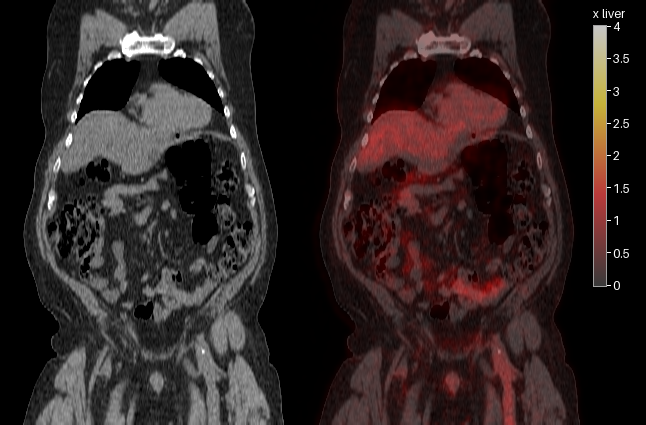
18F-FDG PET/CT, coronal slice; CT on the left, PET fused with CT on the right.
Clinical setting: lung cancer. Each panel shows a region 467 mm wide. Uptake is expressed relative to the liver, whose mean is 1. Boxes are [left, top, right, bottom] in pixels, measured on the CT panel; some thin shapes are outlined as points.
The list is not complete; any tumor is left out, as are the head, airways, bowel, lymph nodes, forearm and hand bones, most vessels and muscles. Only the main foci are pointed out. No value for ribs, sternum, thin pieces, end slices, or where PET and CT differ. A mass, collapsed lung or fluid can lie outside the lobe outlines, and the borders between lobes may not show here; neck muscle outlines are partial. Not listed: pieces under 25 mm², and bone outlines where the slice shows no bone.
The plane lies in the front part of the trunk.
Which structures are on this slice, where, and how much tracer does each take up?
Structures:
- Liver: [61, 109, 168, 174]; here 0.9 times the whole liver's mean
- Right middle lobe: [76, 87, 129, 118]; mean uptake 0.3 times the liver's
- Left upper lobe: [159, 56, 222, 111]; mean uptake 0.2 times the liver's
- Right upper lobe: [87, 59, 138, 90]; mean uptake 0.2 times the liver's
- Stomach: outline 169,131 182,131 183,134 197,134 197,136 195,140 185,140 184,143 177,143 176,146 168,146 167,149 163,150 155,165 152,165 148,171 143,171 142,174 125,174 122,171 125,166 134,166 135,162 138,162 151,147 155,147 160,137 164,137; mean uptake 0.5 times the liver's
- Myocardium: [173, 94, 211, 127]
- Left ventricle: [182, 100, 207, 124]; mean uptake 0.7 times the liver's
- Right ventricle: [137, 84, 185, 130]; mean uptake 0.7 times the liver's
- Left femoral artery: [198, 337, 212, 365]
- Right femoral artery: [100, 347, 105, 361]
- Left femoral vein: [195, 344, 205, 365]
- Right femoral vein: [106, 359, 108, 365]
- Left iliopsoas: [212, 316, 229, 352]
- Sternum: [126, 31, 166, 55]
- Right ribs: [95, 62, 101, 71] and [84, 78, 89, 86] and [77, 94, 81, 102] and [72, 112, 75, 121] and [66, 134, 71, 146] and [54, 156, 59, 171]
- Left ribs: [181, 53, 185, 55] and [195, 59, 201, 65] and [208, 72, 212, 77] and [218, 87, 222, 96] and [225, 106, 229, 118] and [230, 125, 235, 136] and [241, 153, 245, 165]